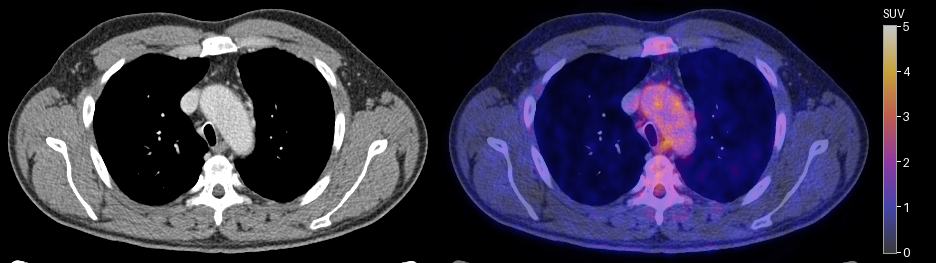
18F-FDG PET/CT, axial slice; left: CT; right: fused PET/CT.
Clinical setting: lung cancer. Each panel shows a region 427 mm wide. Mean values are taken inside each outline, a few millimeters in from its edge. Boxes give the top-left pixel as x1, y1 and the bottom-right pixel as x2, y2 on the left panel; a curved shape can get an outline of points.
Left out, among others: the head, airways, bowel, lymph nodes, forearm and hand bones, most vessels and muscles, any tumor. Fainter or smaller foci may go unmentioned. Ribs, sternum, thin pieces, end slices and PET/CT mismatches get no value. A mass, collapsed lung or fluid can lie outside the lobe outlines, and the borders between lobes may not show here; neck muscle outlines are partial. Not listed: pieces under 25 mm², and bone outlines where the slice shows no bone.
Thoracic level.
| Structure | Location | Uptake |
|---|---|---|
| left upper lobe | x1=235 y1=49 x2=333 y2=201 | SUVmean 0.8 |
| right upper lobe | x1=94 y1=55 x2=207 y2=204 | SUVmean 0.6 |
| aorta | x1=200 y1=85 x2=253 y2=151 | SUVmean 2.2 |
| left deep back muscles | x1=224 y1=206 x2=260 y2=231 | SUVmean 1.1 |
| right deep back muscles | x1=174 y1=206 x2=213 y2=231 | SUVmean 1.0 |
| left scapula | outline 377,140 385,140 386,146 370,159 357,186 330,215 328,224 312,227 313,221 334,209 357,181 363,171 369,148 | - |
| right scapula | outline 49,137 65,144 72,182 95,218 88,213 71,187 65,159 59,151 47,143 | - |
| sternum | x1=201 y1=36 x2=236 y2=55 | - |
| vertebrae (parts of two levels) | x1=204 y1=155 x2=230 y2=168 and x1=186 y1=171 x2=251 y2=210 and x1=215 y1=211 x2=220 y2=224 | SUVmean 1.8 |
| right ribs | x1=101 y1=60 x2=122 y2=82 and x1=83 y1=97 x2=94 y2=127 and x1=91 y1=149 x2=110 y2=187 and x1=192 y1=177 x2=202 y2=191 | - |
| left ribs | x1=315 y1=60 x2=334 y2=85 and x1=334 y1=115 x2=344 y2=150 and x1=234 y1=175 x2=240 y2=186 and x1=300 y1=178 x2=328 y2=204 | - |